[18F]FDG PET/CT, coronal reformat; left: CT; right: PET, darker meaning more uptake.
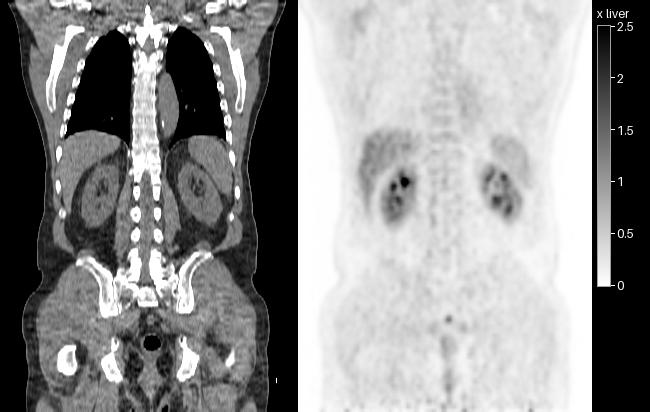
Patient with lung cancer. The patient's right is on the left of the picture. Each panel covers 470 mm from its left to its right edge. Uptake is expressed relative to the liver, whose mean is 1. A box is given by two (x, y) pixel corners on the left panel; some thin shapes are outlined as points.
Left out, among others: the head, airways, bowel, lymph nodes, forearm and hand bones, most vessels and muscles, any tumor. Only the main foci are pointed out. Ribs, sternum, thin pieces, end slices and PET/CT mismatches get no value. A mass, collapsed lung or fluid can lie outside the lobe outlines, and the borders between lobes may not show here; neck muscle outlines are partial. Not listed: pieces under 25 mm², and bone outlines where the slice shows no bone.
The plane lies in the back part of the trunk.
[{"structure": "left kidney", "location": "(178, 165)-(221, 224)", "uptake": "mean uptake 1.1 times the liver's"}, {"structure": "right kidney", "location": "(81, 165)-(117, 227)", "uptake": "mean uptake 1.3 times the liver's"}, {"structure": "liver", "location": "(60, 131)-(119, 211)", "uptake": "mean uptake on this slice 1.0 times the whole liver's mean"}, {"structure": "left lower lobe", "location": "(166, 56)-(224, 146)", "uptake": "mean uptake 0.3 times the liver's"}, {"structure": "right lower lobe", "location": "(65, 59)-(130, 143)", "uptake": "mean uptake 0.3 times the liver's"}, {"structure": "left upper lobe", "location": "(167, 28)-(217, 93)", "uptake": "mean uptake 0.3 times the liver's"}, {"structure": "right upper lobe", "location": "(81, 31)-(130, 83)", "uptake": "mean uptake 0.3 times the liver's"}, {"structure": "spleen", "location": "(188, 137)-(231, 196)", "uptake": "mean uptake 0.6 times the liver's"}, {"structure": "aorta", "location": "(158, 72)-(178, 136)", "uptake": "mean uptake 0.6 times the liver's"}, {"structure": "left deep back muscles", "location": "(151, 0)-(168, 24)", "uptake": "mean uptake 0.4 times the liver's"}, {"structure": "right deep back muscles", "location": "(125, 0)-(143, 24)", "uptake": "mean uptake 0.4 times the liver's"}, {"structure": "left gluteus maximus", "location": "(220, 309)-(253, 352) and (207, 387)-(235, 411)", "uptake": "mean uptake 0.3 times the liver's"}, {"structure": "right gluteus maximus", "location": "(39, 315)-(67, 352) and (66, 384)-(95, 411)", "uptake": "mean uptake 0.3 times the liver's"}, {"structure": "left gluteus medius", "location": "(194, 259)-(248, 324)", "uptake": "mean uptake 0.3 times the liver's"}, {"structure": "right gluteus medius", "location": "(43, 265)-(97, 324)", "uptake": "mean uptake 0.3 times the liver's"}, {"structure": "left psoas", "location": "(163, 184)-(179, 239)", "uptake": "mean uptake 0.3 times the liver's"}, {"structure": "right psoas", "location": "(116, 181)-(129, 252)"}, {"structure": "left ilium", "location": "(178, 253)-(210, 311)", "uptake": "mean uptake 0.3 times the liver's"}, {"structure": "left hip bone", "location": "(177, 337)-(198, 380)", "uptake": "mean uptake 0.3 times the liver's"}, {"structure": "right ilium", "location": "outline (82, 256) (91, 256) (98, 265) (105, 268) (106, 272) (110, 272) (113, 302) (115, 303) (117, 314) (109, 314) (108, 317) (104, 317) (101, 314) (98, 281) (92, 272) (88, 271) (87, 267) (76, 264) (77, 259) (81, 259)", "uptake": "mean uptake 0.4 times the liver's"}, {"structure": "right hip bone", "location": "(101, 337)-(121, 383)", "uptake": "mean uptake 0.3 times the liver's"}, {"structure": "sacrum", "location": "(113, 278)-(157, 311) and (155, 275)-(179, 311)", "uptake": "mean uptake 0.4 times the liver's"}, {"structure": "left clavicle", "location": "(206, 0)-(226, 11)", "uptake": "mean uptake 0.3 times the liver's"}, {"structure": "right clavicle", "location": "(69, 0)-(90, 8)", "uptake": "mean uptake 0.4 times the liver's"}, {"structure": "left femur", "location": "(226, 353)-(234, 367)"}, {"structure": "right femur", "location": "(57, 346)-(76, 377)"}, {"structure": "left scapula", "location": "outline (224, 25) (227, 25) (230, 31) (231, 49) (239, 50) (242, 62) (245, 93) (241, 111) (236, 111) (235, 108) (238, 99) (238, 84) (232, 71) (226, 41) (216, 30) (215, 33) (211, 30) (211, 28) (223, 28) and (228, 0)-(245, 8)", "uptake": "mean uptake 0.2 times the liver's"}, {"structure": "right scapula", "location": "outline (67, 25) (79, 25) (83, 30) (72, 36) (66, 47) (63, 65) (55, 81) (54, 108) (51, 111) (47, 102) (46, 84) (51, 71) (56, 44) (61, 47) (64, 43) and (51, 0)-(69, 8)", "uptake": "mean uptake 0.3 times the liver's"}, {"structure": "vertebrae (parts of 17 levels)", "location": "(145, 6)-(149, 11) and (144, 16)-(152, 24) and (128, 22)-(168, 36) and (137, 37)-(144, 46) and (154, 37)-(159, 46) and (137, 53)-(157, 68) and (135, 69)-(155, 83) and (133, 84)-(154, 96) and (133, 97)-(154, 111) and (133, 112)-(155, 127) and (133, 131)-(157, 146) and (132, 147)-(160, 164) and (133, 165)-(160, 183) and (134, 187)-(138, 199) and (153, 187)-(159, 199) and (131, 209)-(139, 221) and (154, 209)-(160, 217) and (131, 228)-(139, 239) and (154, 228)-(162, 239) and (128, 250)-(137, 261) and (150, 250)-(165, 261) and (117, 262)-(138, 280) and (150, 262)-(173, 277)", "uptake": "mean uptake 0.5 times the liver's"}, {"structure": "right ribs", "location": "(118, 25)-(127, 33) and (86, 37)-(97, 49) and (129, 37)-(135, 46) and (133, 50)-(140, 58) and (77, 59)-(83, 71) and (133, 62)-(136, 74) and (73, 78)-(79, 86) and (67, 94)-(74, 105) and (64, 109)-(69, 121) and (61, 125)-(66, 136) and (56, 147)-(61, 161) and (129, 172)-(132, 174) and (56, 181)-(59, 193) and (59, 209)-(64, 217)"}, {"structure": "left ribs", "location": "(187, 19)-(190, 21) and (169, 25)-(176, 30) and (161, 37)-(167, 46) and (205, 41)-(213, 55) and (158, 50)-(162, 58) and (213, 66)-(219, 74) and (217, 81)-(223, 93) and (221, 100)-(226, 111) and (224, 115)-(230, 127) and (226, 131)-(231, 143) and (229, 153)-(234, 164) and (235, 187)-(239, 196) and (230, 212)-(232, 221)"}]
On PET there is increased uptake at (94, 184)-(97, 189) and (103, 178)-(110, 186), in or next to the right kidney (highest among them: peak above 2.5 times the liver's mean, the top of the scale).